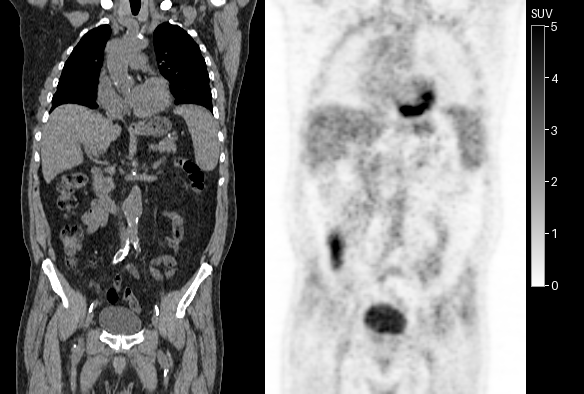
[18F]FDG PET/CT, coronal reformat; CT on the left, PET in inverted gray scale on the right.
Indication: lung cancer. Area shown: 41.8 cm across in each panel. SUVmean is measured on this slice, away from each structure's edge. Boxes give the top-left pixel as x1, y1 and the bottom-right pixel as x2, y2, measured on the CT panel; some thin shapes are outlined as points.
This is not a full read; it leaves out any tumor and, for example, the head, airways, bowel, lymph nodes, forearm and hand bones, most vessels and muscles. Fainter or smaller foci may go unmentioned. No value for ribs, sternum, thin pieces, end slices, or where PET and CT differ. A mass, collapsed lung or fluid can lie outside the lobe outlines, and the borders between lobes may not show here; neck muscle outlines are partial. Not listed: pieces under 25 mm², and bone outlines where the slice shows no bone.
The plane lies in the middle of the trunk.
The left adrenal gland is at x1=152 y1=158 x2=162 y2=168. The urinary bladder is at x1=99 y1=308 x2=140 y2=335, peak SUV 4.8 in this picture. Liver, x1=41 y1=105 x2=120 y2=183, SUVmean about 2.0. The left lower lobe is at outline 189,99 210,99 211,112 201,104 193,104 192,102 175,104 188,101. Right lower lobe: x1=50 y1=107 x2=54 y2=110. Right middle lobe, x1=52 y1=71 x2=98 y2=108, SUVmean about 0.5, well below the liver. The left upper lobe is at x1=154 y1=23 x2=210 y2=102, SUVmean about 0.5, well below the liver. The right upper lobe is at x1=62 y1=24 x2=110 y2=72, SUVmean about 0.6, well below the liver. Pancreas at x1=101 y1=176 x2=113 y2=192 and x1=163 y1=144 x2=174 y2=151. The spleen is at x1=172 y1=105 x2=218 y2=170, SUVmean about 2.0, similar to the liver. Stomach x1=137 y1=116 x2=171 y2=136: SUVmean about 2.2, similar to the liver. Left thyroid lobe, x1=138 y1=0 x2=147 y2=22, SUVmean about 1.0, below the liver. The right thyroid lobe is at x1=120 y1=0 x2=130 y2=14, SUVmean about 1.1, below the liver. Myocardium, outline 153,75 166,81 170,100 160,112 152,113 151,115 136,115 133,109 136,111 148,111 160,102 160,88 155,83 145,82 148,77, SUVmean about 4.0, well above the liver. Left atrium: x1=125 y1=84 x2=141 y2=106. Right atrium, x1=97 y1=75 x2=122 y2=112, SUVmean about 1.4, below the liver. Left ventricle x1=133 y1=83 x2=159 y2=110: SUVmean about 2.9, above the liver. Aorta, x1=108 y1=36 x2=145 y2=89 and x1=122 y1=184 x2=141 y2=237, SUVmean about 1.6, below the liver. The left common iliac artery is at x1=131 y1=236 x2=140 y2=252. The left external iliac or femoral artery is at x1=154 y1=304 x2=157 y2=314. Right iliac artery at x1=112 y1=246 x2=126 y2=264. Right external iliac artery at x1=89 y1=298 x2=97 y2=310. Left external iliac or femoral vein at x1=152 y1=313 x2=157 y2=325. Right external iliac or femoral vein at x1=85 y1=310 x2=93 y2=325. The inferior vena cava is at x1=115 y1=205 x2=126 y2=241 and x1=106 y1=113 x2=121 y2=127 and x1=112 y1=148 x2=113 y2=155, SUVmean about 1.7, similar to the liver. The portal and splenic vein is at x1=156 y1=137 x2=173 y2=149 and x1=85 y1=146 x2=96 y2=155. Pulmonary artery, x1=127 y1=54 x2=145 y2=68, SUVmean about 1.7, similar to the liver. The left gluteus medius is at x1=199 y1=281 x2=208 y2=316. The left gluteus minimus is at x1=189 y1=287 x2=204 y2=320, SUVmean about 1.4. Right gluteus minimus: x1=43 y1=278 x2=52 y2=303. The left iliopsoas is at outline 195,270 197,271 192,286 185,291 174,308 173,314 185,330 184,344 181,348 177,348 169,339 158,316 160,314 160,296 161,293 169,293 183,285, SUVmean about 1.3. Right iliopsoas x1=58 y1=276 x2=85 y2=340: SUVmean about 1.0. Left ilium outline 202,263 211,266 210,273 198,283 192,299 185,306 183,316 177,318 175,314 177,306 186,291 193,286: SUVmean about 1.3. The left pubic bone is at x1=121 y1=330 x2=143 y2=350, SUVmean about 1.4. The right ilium is at outline 46,257 49,257 55,275 61,285 61,290 66,298 66,307 62,305 61,296 53,290 48,274 43,271 42,263, SUVmean about 1.5. Right pubic bone x1=99 y1=330 x2=120 y2=350: SUVmean about 1.7. Left clavicle: x1=161 y1=0 x2=170 y2=10. The right clavicle is at x1=101 y1=0 x2=111 y2=8. The left humerus is at x1=210 y1=0 x2=224 y2=7. Right ribs at x1=95 y1=19 x2=108 y2=25 and x1=79 y1=30 x2=86 y2=37 and x1=67 y1=47 x2=72 y2=53 and x1=59 y1=62 x2=63 y2=68 and x1=53 y1=79 x2=57 y2=85 and x1=48 y1=94 x2=51 y2=102 and x1=43 y1=113 x2=47 y2=121 and x1=35 y1=131 x2=40 y2=140 and x1=34 y1=152 x2=38 y2=160. The left ribs are at x1=170 y1=21 x2=180 y2=25 and x1=188 y1=30 x2=196 y2=35 and x1=200 y1=45 x2=204 y2=52 and x1=205 y1=58 x2=209 y2=65 and x1=208 y1=71 x2=213 y2=80 and x1=211 y1=88 x2=216 y2=98 and x1=213 y1=107 x2=217 y2=117 and x1=219 y1=131 x2=221 y2=140 and x1=221 y1=152 x2=223 y2=160 and x1=219 y1=176 x2=222 y2=185.
Further areas of uptake in the abdomen or pelvis: x1=66 y1=236 x2=74 y2=260; peak over SUV 5, where the scale ends.